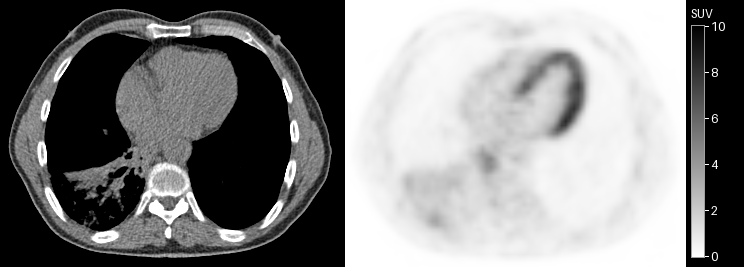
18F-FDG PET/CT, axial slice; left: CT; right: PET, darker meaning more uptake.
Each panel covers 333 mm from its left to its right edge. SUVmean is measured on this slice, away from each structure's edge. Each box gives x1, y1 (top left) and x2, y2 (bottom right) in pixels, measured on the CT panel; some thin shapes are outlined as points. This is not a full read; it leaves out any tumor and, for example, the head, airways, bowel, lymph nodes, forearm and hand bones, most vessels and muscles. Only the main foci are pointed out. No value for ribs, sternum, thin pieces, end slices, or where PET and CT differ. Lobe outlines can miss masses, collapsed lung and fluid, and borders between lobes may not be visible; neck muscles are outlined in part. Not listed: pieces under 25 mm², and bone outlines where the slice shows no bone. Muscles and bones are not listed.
Chest.
On this slice:
Left lower lobe: x1=189 y1=101 x2=289 y2=229; SUVmean 0.5
Right lower lobe: x1=59 y1=201 x2=134 y2=230 and outline 127,139 129,144 123,147 123,153 105,157 101,161 91,161 87,165 61,166 64,162 69,162 72,159 77,162 92,156 103,156 123,144 and x1=52 y1=170 x2=57 y2=187 and x1=126 y1=176 x2=143 y2=182
Right middle lobe: x1=46 y1=34 x2=148 y2=173; SUVmean 0.4
Left upper lobe: outline 209,36 229,36 265,54 282,85 285,101 258,104 231,120 241,92 241,76 232,56 220,47 176,40; SUVmean 0.4
Myocardium: outline 216,51 229,54 237,65 240,92 228,120 218,129 201,132 199,128 211,124 229,101 232,74 226,62 213,58 198,71 188,89 174,93 170,90 195,62; SUVmean 6.2
Left atrium: x1=139 y1=111 x2=198 y2=147; SUVmean 1.9
Right atrium: x1=113 y1=71 x2=155 y2=130; SUVmean 1.6
Left ventricle: x1=167 y1=59 x2=231 y2=127; SUVmean 2.5
Right ventricle: x1=144 y1=47 x2=206 y2=93; SUVmean 2.1
Aorta: x1=164 y1=139 x2=192 y2=163; SUVmean 1.6
A focus of increased uptake lies in the chest, right of the midline, at x1=131 y1=154 x2=153 y2=176; peak SUV 4.5 in this picture. There is a focus of increased uptake in the right lower lobe (peak SUV 3.4 in this picture), at x1=83 y1=213 x2=97 y2=226.